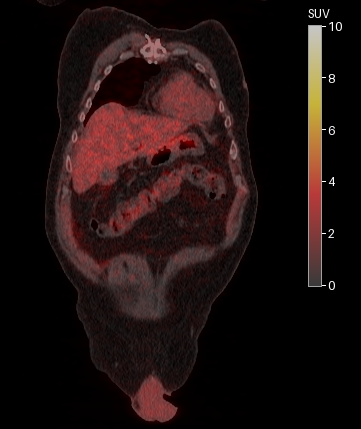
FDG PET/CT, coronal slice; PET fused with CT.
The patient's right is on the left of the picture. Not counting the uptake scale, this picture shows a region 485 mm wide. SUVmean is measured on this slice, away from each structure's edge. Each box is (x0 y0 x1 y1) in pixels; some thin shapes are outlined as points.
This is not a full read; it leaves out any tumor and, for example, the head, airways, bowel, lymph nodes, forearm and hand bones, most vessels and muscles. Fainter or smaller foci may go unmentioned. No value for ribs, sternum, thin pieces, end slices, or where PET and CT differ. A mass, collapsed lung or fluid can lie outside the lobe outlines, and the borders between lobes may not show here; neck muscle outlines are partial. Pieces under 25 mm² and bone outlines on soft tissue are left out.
The plane lies in the front part of the trunk.
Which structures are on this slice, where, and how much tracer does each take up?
The gallbladder is at (99 169 117 184), SUVmean about 1.1. The liver is at (72 103 189 192), SUVmean about 2.4. The right lower lobe is at (84 112 90 123). Right middle lobe (90 77 148 111): SUVmean about 0.6. The right upper lobe is at (104 60 158 81), SUVmean about 0.5. The stomach is at (146 133 203 168), SUVmean about 1.4. The right ventricle is at (159 73 211 119), SUVmean about 1.8. Sternum: (141 39 164 61). Right ribs: (105 66 111 74) and (94 81 99 91) and (86 99 90 108) and (79 112 84 121) and (72 131 76 141) and (66 155 71 171). Left ribs at (198 64 203 70) and (209 79 215 87) and (219 101 223 111) and (225 116 229 126) and (230 142 236 153).